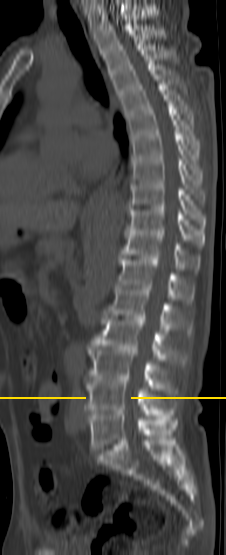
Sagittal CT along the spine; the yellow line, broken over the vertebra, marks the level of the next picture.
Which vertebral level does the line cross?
The line runs through the body of L4.
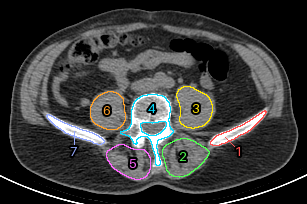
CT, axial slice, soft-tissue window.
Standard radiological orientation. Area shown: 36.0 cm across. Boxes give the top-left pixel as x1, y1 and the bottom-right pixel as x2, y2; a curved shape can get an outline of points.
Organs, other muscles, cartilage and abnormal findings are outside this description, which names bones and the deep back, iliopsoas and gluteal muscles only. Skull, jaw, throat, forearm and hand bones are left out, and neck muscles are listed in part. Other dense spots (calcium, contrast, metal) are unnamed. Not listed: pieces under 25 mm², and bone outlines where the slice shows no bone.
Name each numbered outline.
1: left ilium
2: left deep back muscles
3: left psoas
4: L4 vertebra
5: right deep back muscles
6: right psoas
7: right ilium
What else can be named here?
Part of L3: x1=138 y1=137 x2=143 y2=143